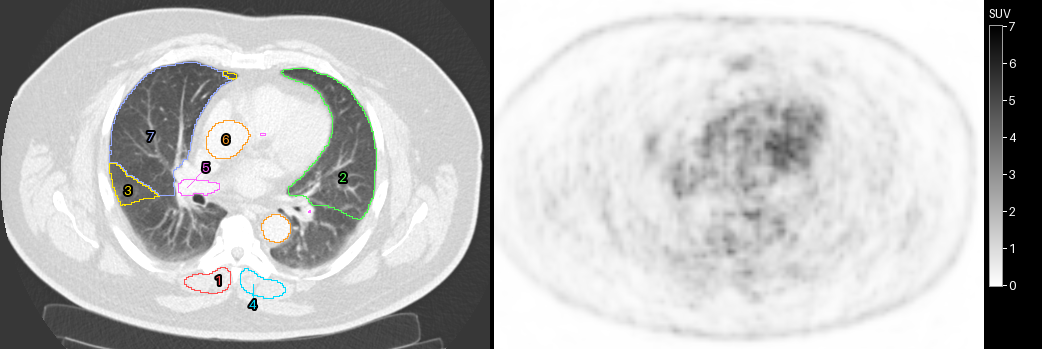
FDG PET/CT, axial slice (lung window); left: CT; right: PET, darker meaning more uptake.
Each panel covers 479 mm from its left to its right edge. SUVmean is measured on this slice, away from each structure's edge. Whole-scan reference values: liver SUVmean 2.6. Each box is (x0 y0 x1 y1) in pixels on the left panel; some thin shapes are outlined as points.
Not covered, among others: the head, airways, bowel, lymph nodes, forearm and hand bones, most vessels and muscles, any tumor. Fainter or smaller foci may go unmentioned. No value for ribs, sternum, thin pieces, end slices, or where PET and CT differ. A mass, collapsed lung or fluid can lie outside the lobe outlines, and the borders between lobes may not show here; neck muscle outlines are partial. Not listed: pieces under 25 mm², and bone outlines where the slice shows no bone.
Thoracic level.
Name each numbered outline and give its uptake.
1: right paraspinal muscles, mean SUV 1.1
2: upper lobe of the left lung, mean SUV 0.7, well below the liver
3: upper lobe of the right lung
4: left paraspinal muscles, mean SUV 1.0
5: pulmonary artery, mean SUV 2.4, similar to the liver
6: aorta, mean SUV 2.2, below the liver
7: middle lobe of the right lung, mean SUV 0.6, well below the liver
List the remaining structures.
Lower lobe of the left lung: (271 206 359 269); mean SUV 0.8, well below the liver
Lower lobe of the right lung: (121 196 227 262); mean SUV 0.9, well below the liver
Heart muscle: (271 103 331 167); mean SUV 3.3, above the liver
Left atrium: (235 162 271 192); mean SUV 2.3, similar to the liver
Right atrium: (204 105 222 130)
Left ventricle: (304 125 310 133)
Right ventricle: (228 85 300 133); mean SUV 1.8, below the liver
Left scapula: (384 204 426 254)
Right scapula: outline 56,192 62,195 77,229 95,242 96,246 84,239 75,229 70,217 55,206 53,197
Sternum: (231 52 264 67)
Vertebrae (parts of two levels): outline 237,216 250,223 253,234 250,255 262,263 267,276 261,275 248,262 241,261 244,255 242,245 231,248 231,261 221,262 210,272 204,272 203,268 226,250 221,223 and (232 268 239 281); mean SUV 1.7
Right ribs: (152 51 174 67) and (103 88 122 133) and (100 176 113 209) and outline 115,230 120,231 143,256 150,260 151,265 162,272 146,269 135,261 121,245 and (196 237 223 269)
Left ribs: (320 63 344 81) and (369 106 382 150) and (372 182 387 216) and outline 368,231 364,244 345,266 323,278 309,279 327,273 335,260 and (252 241 284 275)